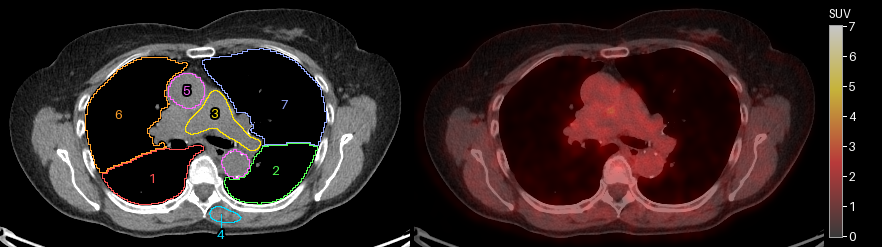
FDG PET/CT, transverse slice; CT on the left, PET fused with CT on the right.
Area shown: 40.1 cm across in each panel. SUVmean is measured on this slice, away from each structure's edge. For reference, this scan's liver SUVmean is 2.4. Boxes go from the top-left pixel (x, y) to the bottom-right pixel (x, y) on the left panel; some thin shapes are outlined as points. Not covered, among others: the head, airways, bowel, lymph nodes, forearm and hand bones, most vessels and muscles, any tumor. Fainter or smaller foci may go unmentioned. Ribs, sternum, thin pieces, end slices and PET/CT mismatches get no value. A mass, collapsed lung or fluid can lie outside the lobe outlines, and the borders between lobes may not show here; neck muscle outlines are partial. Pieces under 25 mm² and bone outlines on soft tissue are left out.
Thoracic level.
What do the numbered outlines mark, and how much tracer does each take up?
1: right lower lobe, SUVmean about 0.7, well below the liver
2: left lower lobe, SUVmean about 0.6, well below the liver
3: pulmonary artery, SUVmean about 1.9, below the liver
4: left deep back muscles, SUVmean about 1.2
5: aorta, SUVmean about 1.9, below the liver
6: right upper lobe, SUVmean about 0.5, well below the liver
7: left upper lobe, SUVmean about 0.4, well below the liver
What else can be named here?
Right deep back muscles: (171, 205) to (199, 221); SUVmean about 1.5
Left scapula: (315, 134) to (351, 199)
Right scapula: (57, 149) to (98, 209)
Sternum: (187, 47) to (214, 57)
Vertebrae (parts of two levels): (189, 157) to (218, 185) and (189, 193) to (197, 199) and (209, 193) to (217, 200) and (190, 198) to (219, 213); SUVmean about 2.1
Right ribs: (106, 56) to (137, 78) and (79, 96) to (88, 110) and (77, 121) to (83, 137) and (84, 151) to (94, 177) and outline (187, 182) (189, 192) (185, 199) (165, 212) (129, 211) (109, 196) (112, 194) (132, 205) (159, 205) (177, 198)
Left ribs: (271, 47) to (299, 62) and (316, 77) to (327, 91) and (326, 106) to (333, 124) and (315, 141) to (326, 165) and outline (220, 183) (231, 198) (249, 205) (274, 203) (301, 189) (281, 208) (251, 211) (229, 205) (219, 194)